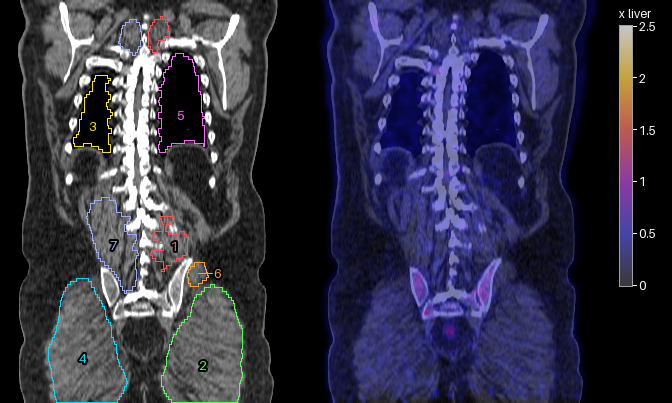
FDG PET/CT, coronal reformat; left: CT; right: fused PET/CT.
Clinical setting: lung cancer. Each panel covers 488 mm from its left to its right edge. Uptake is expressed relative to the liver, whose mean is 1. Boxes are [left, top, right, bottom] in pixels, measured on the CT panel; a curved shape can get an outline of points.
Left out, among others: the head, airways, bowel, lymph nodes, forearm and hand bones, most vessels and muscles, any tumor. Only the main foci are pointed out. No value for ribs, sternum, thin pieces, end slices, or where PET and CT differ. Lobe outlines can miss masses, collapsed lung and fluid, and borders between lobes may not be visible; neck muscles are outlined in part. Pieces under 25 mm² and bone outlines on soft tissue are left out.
The plane lies in the back part of the trunk.
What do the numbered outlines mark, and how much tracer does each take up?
1: left deep back muscles, mean uptake 0.3 times the liver's
2: left gluteus maximus, mean uptake 0.2 times the liver's
3: right lower lobe, mean uptake 0.3 times the liver's
4: right gluteus maximus, mean uptake 0.3 times the liver's
5: left lower lobe, mean uptake 0.3 times the liver's
6: left gluteus medius, mean uptake 0.2 times the liver's
7: right deep back muscles, mean uptake 0.3 times the liver's
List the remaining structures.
Left ilium: [169, 259, 191, 311]; mean uptake 0.7 times the liver's
Right ilium: [100, 269, 118, 305]; mean uptake 0.7 times the liver's
Sacrum: [114, 281, 172, 318]; mean uptake 0.6 times the liver's
Left scapula: outline 232,16 238,16 234,33 228,37 228,40 220,50 225,78 226,105 224,108 224,84 218,65 217,50 214,46 202,46 199,40 194,40 194,37 202,37 202,40 208,41 209,44 217,44 218,41 223,40 227,33; mean uptake 0.4 times the liver's
Right scapula: outline 60,3 64,3 66,6 69,30 76,41 87,41 92,31 94,31 91,43 87,43 86,46 76,47 66,80 65,75 72,58 72,47 69,37 62,27
Vertebrae (parts of 16 levels): [142, 22, 146, 27] and [142, 34, 146, 46] and [160, 41, 166, 49] and [139, 47, 149, 55] and [120, 50, 128, 58] and [133, 53, 160, 68] and [122, 66, 138, 83] and [143, 66, 153, 80] and [123, 78, 135, 96] and [143, 78, 149, 90] and [122, 94, 133, 111] and [142, 94, 148, 105] and [122, 109, 132, 127] and [139, 109, 147, 127] and [121, 125, 148, 143] and [122, 144, 133, 158] and [138, 144, 149, 155] and [140, 156, 150, 174] and [121, 159, 133, 177] and outline 128,175 130,175 130,183 135,187 136,191 133,208 130,208 130,194 128,190 121,190 120,193 116,193 114,190 114,184 124,184 and [140, 175, 155, 205] and [147, 197, 166, 211] and [124, 200, 128, 208] and [131, 209, 151, 227] and [153, 219, 157, 227] and [127, 225, 130, 230] and [169, 225, 175, 230] and [139, 231, 152, 246] and [140, 253, 149, 261] and [141, 269, 146, 277]; mean uptake 0.5 times the liver's
Right ribs: [112, 47, 120, 52] and [86, 56, 122, 71] and [79, 75, 89, 86] and [113, 78, 123, 83] and [75, 94, 80, 108] and [113, 94, 121, 102] and [115, 109, 121, 118] and [70, 119, 75, 130] and [114, 125, 121, 133] and [65, 144, 70, 152] and [114, 147, 120, 152] and [101, 169, 115, 177] and [66, 175, 71, 183]
Left ribs: [169, 37, 195, 49] and [161, 53, 168, 61] and [194, 56, 204, 68] and [155, 66, 160, 77] and [201, 75, 207, 86] and [151, 78, 157, 93] and [203, 94, 209, 105] and [150, 94, 154, 102] and [150, 109, 154, 118] and [205, 112, 210, 124] and [150, 128, 155, 133] and [209, 131, 214, 143] and [151, 144, 156, 152] and [212, 153, 216, 161] and [154, 166, 159, 171] and [210, 175, 215, 186]